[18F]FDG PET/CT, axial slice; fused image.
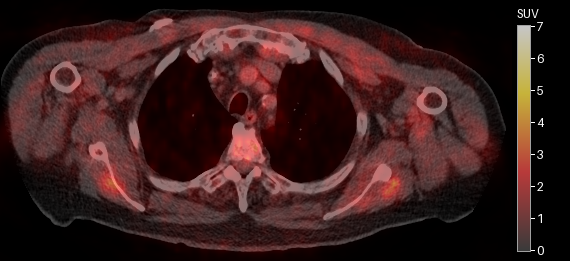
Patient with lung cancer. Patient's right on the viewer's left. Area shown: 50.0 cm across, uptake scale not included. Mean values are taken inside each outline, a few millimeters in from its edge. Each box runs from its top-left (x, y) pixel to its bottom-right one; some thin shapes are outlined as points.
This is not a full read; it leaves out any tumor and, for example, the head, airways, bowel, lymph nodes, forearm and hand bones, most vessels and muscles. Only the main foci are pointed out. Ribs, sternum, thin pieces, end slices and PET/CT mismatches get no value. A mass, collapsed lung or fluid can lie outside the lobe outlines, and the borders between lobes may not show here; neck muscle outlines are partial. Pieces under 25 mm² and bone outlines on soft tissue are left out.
The slice passes through the chest.
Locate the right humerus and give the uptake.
At (50, 61) to (80, 92); mean SUV 0.9.
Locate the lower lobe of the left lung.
At (272, 165) to (325, 180).
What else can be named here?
Left scapula: outline (381, 163) (390, 169) (387, 180) (373, 182) (348, 208) (330, 217) (324, 217) (359, 196); mean SUV 1.4
Left humerus: (417, 86) to (446, 113); mean SUV 1.0
Right paraspinal muscles: (201, 185) to (236, 211); mean SUV 0.8
Left paraspinal muscles: (249, 185) to (280, 211); mean SUV 0.6
Upper lobe of the left lung: (261, 63) to (354, 173); mean SUV 0.5
Upper lobe of the right lung: (140, 58) to (234, 180); mean SUV 0.5
Vertebrae (parts of two levels): (228, 124) to (262, 160) and outline (228, 166) (231, 166) (239, 176) (226, 176) (222, 184) (218, 185) (214, 190) (206, 190) (209, 181) (217, 175) (223, 175) (224, 169) and (248, 168) to (260, 177) and (231, 177) to (251, 210) and (263, 178) to (277, 193); mean SUV 2.3
Right scapula: outline (98, 141) (104, 144) (116, 183) (143, 209) (137, 208) (123, 196) (115, 185) (108, 167) (92, 157) (90, 145); mean SUV 1.6
Left ribs: (295, 38) to (308, 62) and (320, 52) to (342, 85) and (357, 112) to (365, 136) and outline (352, 161) (350, 170) (339, 182) (314, 193) (280, 190) (263, 169) (263, 163) (268, 170) (292, 183) (310, 185) (331, 177)
Right ribs: (188, 39) to (207, 62) and (155, 49) to (177, 76) and (131, 121) to (139, 148) and outline (222, 163) (221, 169) (209, 178) (204, 187) (194, 185) (179, 191) (166, 190) (158, 187) (151, 179) (153, 177) (183, 183)
Sternum: (215, 25) to (285, 48)